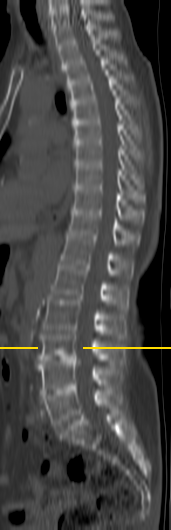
Sagittal CT along the spine; the yellow line, broken over the vertebra, marks the level of the next picture.
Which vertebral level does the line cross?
The line crosses the L3 vertebral body.
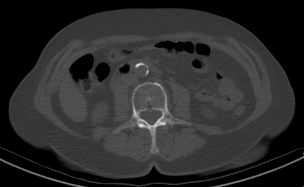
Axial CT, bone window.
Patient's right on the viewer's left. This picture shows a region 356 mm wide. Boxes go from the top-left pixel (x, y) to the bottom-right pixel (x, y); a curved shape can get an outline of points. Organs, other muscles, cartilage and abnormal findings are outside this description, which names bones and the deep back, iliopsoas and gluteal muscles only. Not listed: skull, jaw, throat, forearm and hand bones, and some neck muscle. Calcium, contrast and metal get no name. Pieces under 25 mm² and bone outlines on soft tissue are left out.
Anatomy:
- L3 vertebra: outline (146, 82) (158, 83) (165, 93) (169, 113) (174, 118) (189, 123) (166, 123) (157, 126) (154, 130) (157, 152) (154, 153) (150, 151) (152, 138) (148, 128) (135, 125) (113, 132) (130, 120) (133, 115) (133, 92)
- Left deep back muscles: (159, 128) to (200, 158)
- Right deep back muscles: (106, 132) to (149, 159)
- Left psoas: (171, 85) to (188, 117)
- Right psoas: (114, 86) to (128, 120)